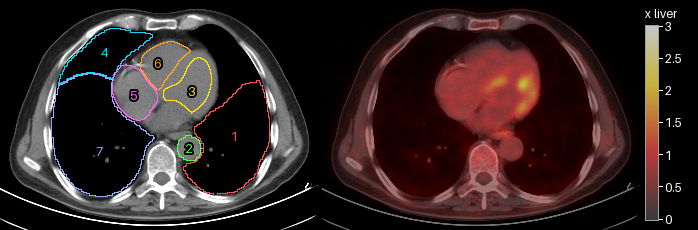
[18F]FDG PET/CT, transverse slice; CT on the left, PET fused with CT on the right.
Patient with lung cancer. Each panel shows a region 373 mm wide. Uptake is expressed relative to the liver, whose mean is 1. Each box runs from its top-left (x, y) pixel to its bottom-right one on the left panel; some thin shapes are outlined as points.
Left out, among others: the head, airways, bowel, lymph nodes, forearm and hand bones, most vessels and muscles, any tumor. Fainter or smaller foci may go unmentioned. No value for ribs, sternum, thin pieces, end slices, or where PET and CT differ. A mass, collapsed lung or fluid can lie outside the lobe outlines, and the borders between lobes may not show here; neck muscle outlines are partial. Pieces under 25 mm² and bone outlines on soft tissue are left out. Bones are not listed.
Thoracic level.
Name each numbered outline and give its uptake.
1: lower lobe of the left lung, about 0.3 x liver
2: aorta, about 0.7 x liver
3: left ventricle, about 1.1 x liver
4: middle lobe of the right lung, about 0.1 x liver
5: right atrium, about 0.8 x liver
6: right ventricle, about 0.7 x liver
7: lower lobe of the right lung, about 0.3 x liver
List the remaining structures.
Upper lobe of the left lung: outline (204, 25) (214, 25) (225, 30) (248, 56) (259, 78) (242, 83) (221, 105) (212, 110) (220, 93) (220, 66) (209, 44) (199, 34) (194, 33); about 0.2 x liver
Heart muscle: outline (196, 50) (205, 50) (212, 55) (219, 76) (216, 99) (200, 116) (193, 116) (192, 113) (206, 101) (212, 84) (211, 69) (204, 58) (194, 57) (180, 79) (162, 90) (179, 62)
Left atrium: (150, 101) to (190, 129); about 0.8 x liver
Left paraspinal muscles: (166, 194) to (197, 208); about 0.3 x liver
Right paraspinal muscles: (127, 193) to (157, 207); about 0.4 x liver